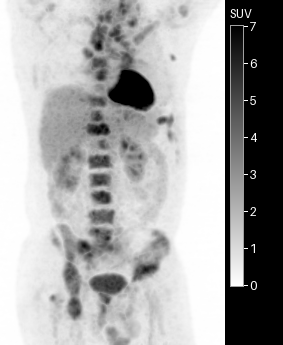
FDG PET of the trunk, maximum intensity projection, right anterior oblique view, rotated 25°, shoulders to thighs, in inverted gray scale.
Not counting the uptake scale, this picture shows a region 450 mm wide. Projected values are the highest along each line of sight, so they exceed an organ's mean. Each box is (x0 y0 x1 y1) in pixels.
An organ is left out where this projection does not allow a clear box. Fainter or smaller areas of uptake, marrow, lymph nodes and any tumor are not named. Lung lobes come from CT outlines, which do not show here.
The heart is at (84 62 157 117), peak over SUV 7, where the scale ends. Liver (37 84 140 173): projected value about SUV 2.5. Left kidney (111 133 150 188): peak SUV 5.6 in this picture. Right kidney, (49 140 90 200), peak SUV 4.7 in this picture. Urinary bladder (88 272 128 305): peak SUV 5.7 in this picture.
An area of increased uptake lies in the chest, right of the midline, covering (89 22 104 52); peak over SUV 7, where the scale ends. A focus of increased uptake lies over the spine, at (85 122 111 136); peak over SUV 7, where the scale ends. An area of increased uptake lies at the levels from the lower neck down to the chest, near the midline, covering (108 0 130 38); peak SUV 5.6 in this picture. An area of increased uptake lies in the chest, left of the midline, covering (113 34 136 69); peak SUV 5.5 in this picture. There is a focus of increased uptake over the left clavicle (peak SUV 5.3 in this picture), at (126 20 136 27). There is a focus of increased uptake in the chest, left of the midline (peak SUV 5.3 in this picture), at (157 116 172 123). At the edge of a vertebra, degenerative change or muscle can take up FDG; infection, inflammation or a tumor can look the same.